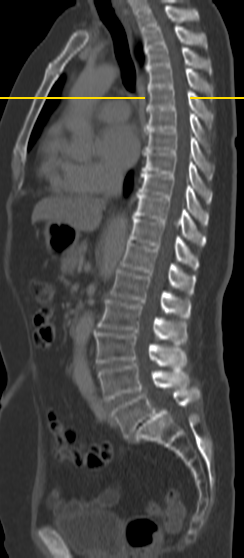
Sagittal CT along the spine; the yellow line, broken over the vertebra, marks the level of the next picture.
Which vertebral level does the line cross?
The slice is at T5.
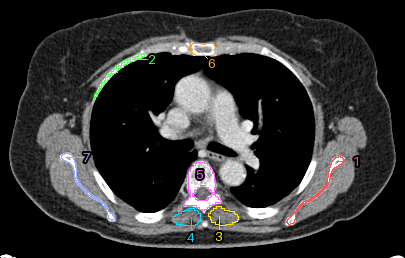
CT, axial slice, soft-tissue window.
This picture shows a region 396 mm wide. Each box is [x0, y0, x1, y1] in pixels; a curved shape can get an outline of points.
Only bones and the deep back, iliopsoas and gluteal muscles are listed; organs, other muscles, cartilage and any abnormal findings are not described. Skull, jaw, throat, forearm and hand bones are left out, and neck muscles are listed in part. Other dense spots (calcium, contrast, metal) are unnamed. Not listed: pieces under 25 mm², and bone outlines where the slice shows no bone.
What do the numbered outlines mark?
1: left scapula
2: right 3rd rib
3: left deep back muscles
4: right deep back muscles
5: T5 vertebra
6: sternum
7: right scapula
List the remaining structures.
Left 3rd rib: [262, 48, 303, 84]
Left 4th rib: [298, 162, 314, 193]
Left 5th rib: [244, 208, 275, 218]
Right 4th rib: [94, 173, 115, 202]
Right 5th rib: [138, 210, 163, 222]